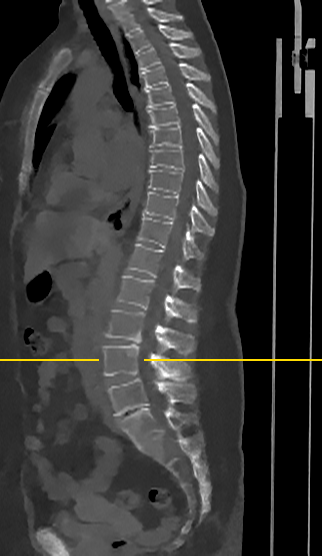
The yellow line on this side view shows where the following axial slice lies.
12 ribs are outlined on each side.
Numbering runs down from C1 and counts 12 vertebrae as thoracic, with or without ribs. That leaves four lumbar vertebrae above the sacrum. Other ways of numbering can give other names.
The slice is at L3.
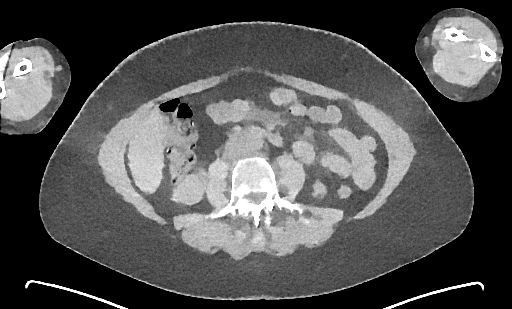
CT, axial slice, soft-tissue window.
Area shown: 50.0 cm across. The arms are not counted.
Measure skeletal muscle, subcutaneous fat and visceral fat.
Subcutaneous fat: 461 cm²
Skeletal muscle: 128 cm², mean density 49 HU
Visceral fat: 116 cm²